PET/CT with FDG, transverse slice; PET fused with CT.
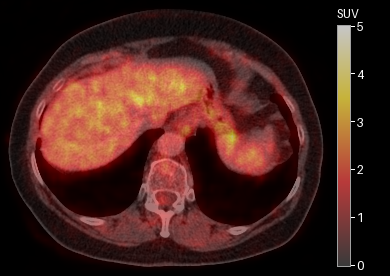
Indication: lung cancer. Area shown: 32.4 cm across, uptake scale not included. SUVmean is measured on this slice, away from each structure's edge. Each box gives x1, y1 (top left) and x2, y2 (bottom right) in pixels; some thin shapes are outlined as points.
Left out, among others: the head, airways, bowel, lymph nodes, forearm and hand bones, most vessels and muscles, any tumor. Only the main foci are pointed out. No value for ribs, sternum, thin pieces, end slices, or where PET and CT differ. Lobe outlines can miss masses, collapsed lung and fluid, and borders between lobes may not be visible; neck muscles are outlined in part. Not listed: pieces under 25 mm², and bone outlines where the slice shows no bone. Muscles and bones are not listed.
Level of the lung bases and upper abdomen.
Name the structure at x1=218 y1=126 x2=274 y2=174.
Spleen, SUVmean 1.8, below the liver.
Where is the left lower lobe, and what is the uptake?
At x1=185 y1=97 x2=298 y2=223; SUVmean 0.3, well below the liver.
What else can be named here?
Right lower lobe: outline 160,129 163,130 160,136 147,149 137,194 117,213 90,216 68,208 47,185 37,166 38,150 43,164 68,177 97,173 129,152 145,132; SUVmean 0.3, well below the liver
Inferior vena cava: x1=139 y1=117 x2=161 y2=128
Aorta: x1=156 y1=132 x2=183 y2=156; SUVmean 1.6, below the liver
Stomach: x1=193 y1=81 x2=232 y2=131; SUVmean 2.1; within 1 cm of its outline or inside it: peak SUV 4.1 in this picture
Liver: x1=42 y1=58 x2=215 y2=169; SUVmean 2.3